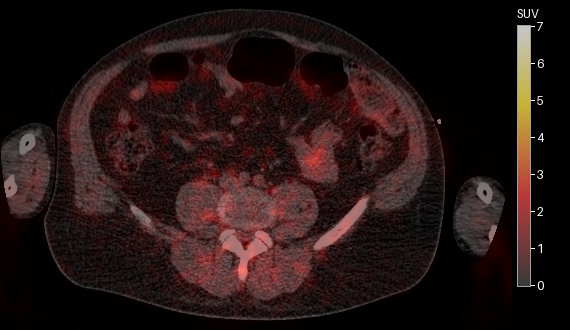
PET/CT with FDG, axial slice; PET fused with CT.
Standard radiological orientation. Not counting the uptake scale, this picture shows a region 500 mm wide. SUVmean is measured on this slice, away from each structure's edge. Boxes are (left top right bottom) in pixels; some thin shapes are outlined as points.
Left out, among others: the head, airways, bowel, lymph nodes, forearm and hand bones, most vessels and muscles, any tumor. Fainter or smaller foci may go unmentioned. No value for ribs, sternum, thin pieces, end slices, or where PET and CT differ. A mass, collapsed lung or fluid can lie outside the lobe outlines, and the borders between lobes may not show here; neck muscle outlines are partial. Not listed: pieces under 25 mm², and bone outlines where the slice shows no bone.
Level of the iliac crests.
[{"structure": "left common iliac artery", "location": "(254 177 263 186)"}, {"structure": "right common iliac artery", "location": "(238 173 247 183)"}, {"structure": "inferior vena cava", "location": "(221 175 234 184)"}, {"structure": "left deep back muscles", "location": "(252 248 310 297)", "uptake": "SUVmean 1.0"}, {"structure": "right deep back muscles", "location": "(172 244 236 294)", "uptake": "SUVmean 0.9"}, {"structure": "left psoas", "location": "(275 184 314 234)", "uptake": "SUVmean 0.8"}, {"structure": "right psoas", "location": "(177 182 219 229)", "uptake": "SUVmean 0.9"}, {"structure": "left ilium", "location": "outline 366,196 367,206 347,231 327,246 314,249 315,242", "uptake": "SUVmean 1.4"}, {"structure": "right ilium", "location": "(131 204 154 231)"}, {"structure": "vertebrae (parts of two levels)", "location": "(220 230 233 241) and (255 232 271 246) and outline 231,236 239,242 244,253 248,252 254,239 267,247 265,251 247,259 247,274 243,278 238,274 240,256 223,246 224,241", "uptake": "SUVmean 1.4"}]